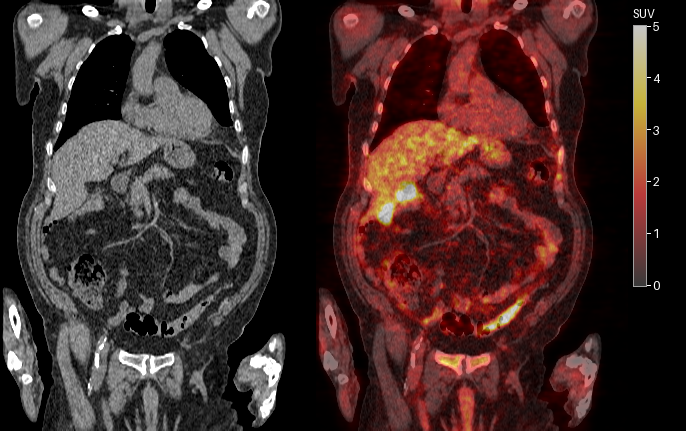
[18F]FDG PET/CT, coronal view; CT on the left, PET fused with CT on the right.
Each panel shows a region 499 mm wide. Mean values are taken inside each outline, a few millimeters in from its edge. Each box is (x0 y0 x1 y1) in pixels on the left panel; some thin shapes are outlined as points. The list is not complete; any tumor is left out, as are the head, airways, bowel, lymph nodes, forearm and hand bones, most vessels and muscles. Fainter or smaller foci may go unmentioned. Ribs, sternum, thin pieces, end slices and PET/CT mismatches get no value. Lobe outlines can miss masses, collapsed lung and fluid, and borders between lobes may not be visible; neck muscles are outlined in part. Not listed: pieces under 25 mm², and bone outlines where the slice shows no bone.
The plane lies in the front part of the trunk.
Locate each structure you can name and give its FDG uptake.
Outlined structures:
Liver: (49 120 171 218); SUVmean 2.6 outside the focus
Right lower lobe: outline 70,120 95,121 79,126 73,134 55,149 55,144 65,122
Right middle lobe: (65 90 123 121); SUVmean 0.6
Left upper lobe: (163 30 231 125); SUVmean 0.6
Right upper lobe: (72 36 133 91); SUVmean 0.6
Pancreas: outline 152,165 162,165 172,172 172,175 170,177 157,177 156,179 152,177 145,182 140,189 140,203 138,204 142,215 136,216 131,204 126,200 127,195 129,199 130,186 135,178 142,176; SUVmean 1.3
Stomach: (163 139 195 168); SUVmean 2.2
Left thyroid lobe: (148 11 159 21)
Right thyroid lobe: (140 9 147 20)
Myocardium: (169 96 212 140); SUVmean 1.2
Right atrium: (120 90 147 128); SUVmean 1.4
Left ventricle: (181 101 206 134); SUVmean 1.3
Right ventricle: (146 86 182 134); SUVmean 1.6
Aorta: (133 43 159 95); SUVmean 1.6
Right femoral artery: outline 101,335 105,335 105,340 98,352 97,366 94,372 92,370 94,363 94,350 96,349 97,341
Right femoral vein: (98 343 109 370)
Portal and splenic vein: (112 157 117 162)
Pulmonary artery: (154 77 175 89); SUVmean 1.7
Right iliopsoas: (68 322 90 361); SUVmean 0.8
Left pubic bone: (150 352 173 374); SUVmean 2.4
Right pubic bone: (119 350 147 374); SUVmean 2.8
Left clavicle: (197 0 210 10); SUVmean 0.8
Right clavicle: (82 6 96 16); SUVmean 0.9
Left humerus: (247 0 268 18); SUVmean 1.1
Right humerus: (27 13 40 27)
Right ribs: (108 26 120 35) and (89 45 93 51) and (77 62 81 68) and (68 77 73 89) and (62 103 65 113) and (57 122 61 132) and (47 142 51 155) and (48 178 54 190)
Left ribs: (178 22 190 29) and (202 37 206 46) and (214 56 220 65) and (224 77 229 87) and (229 101 232 113) and (235 120 239 130) and (243 148 246 162)
Focal uptake at the edge of the liver, at (62 202 76 222): peak above SUV 5, the top of the scale.
There is increased uptake outside the named organs at (183 302 204 323) and (169 324 179 329) (highest among them: peak above SUV 5, the top of the scale). Uptake is also increased at (80 182 100 201) (peak above SUV 5, the top of the scale).